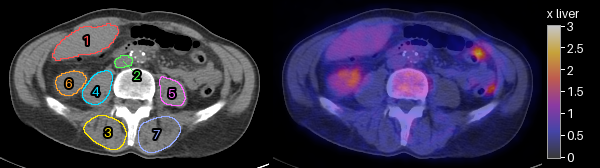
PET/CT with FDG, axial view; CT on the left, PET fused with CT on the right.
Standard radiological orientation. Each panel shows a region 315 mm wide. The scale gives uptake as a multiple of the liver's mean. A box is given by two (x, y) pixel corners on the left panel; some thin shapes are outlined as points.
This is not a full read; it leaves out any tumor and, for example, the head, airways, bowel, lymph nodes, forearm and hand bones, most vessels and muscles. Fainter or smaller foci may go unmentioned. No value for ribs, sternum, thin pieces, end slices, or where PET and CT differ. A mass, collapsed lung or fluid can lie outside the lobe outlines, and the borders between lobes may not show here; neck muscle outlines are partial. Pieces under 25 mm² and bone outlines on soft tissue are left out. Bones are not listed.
Level of the iliac crests.
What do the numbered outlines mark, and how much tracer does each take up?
1: liver, here 1.0 times the whole liver's mean
2: IVC
3: right paraspinal muscles, about 0.5 x liver
4: right psoas muscle, about 0.5 x liver
5: left psoas muscle, about 0.3 x liver
6: right kidney, about 1.4 x liver
7: left paraspinal muscles, about 0.6 x liver
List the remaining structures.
Aorta: (136, 53)-(145, 61)
Right common iliac artery: (130, 52)-(136, 58)
There is also increased uptake at (202, 49)-(209, 56) (up to 2.6 x liver), outside the named organs.